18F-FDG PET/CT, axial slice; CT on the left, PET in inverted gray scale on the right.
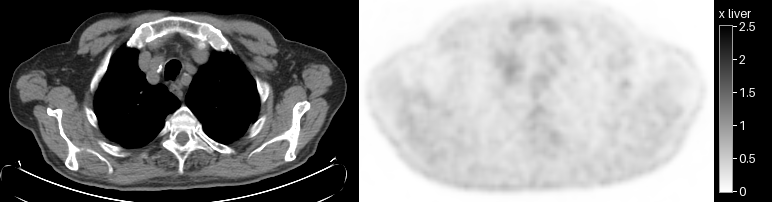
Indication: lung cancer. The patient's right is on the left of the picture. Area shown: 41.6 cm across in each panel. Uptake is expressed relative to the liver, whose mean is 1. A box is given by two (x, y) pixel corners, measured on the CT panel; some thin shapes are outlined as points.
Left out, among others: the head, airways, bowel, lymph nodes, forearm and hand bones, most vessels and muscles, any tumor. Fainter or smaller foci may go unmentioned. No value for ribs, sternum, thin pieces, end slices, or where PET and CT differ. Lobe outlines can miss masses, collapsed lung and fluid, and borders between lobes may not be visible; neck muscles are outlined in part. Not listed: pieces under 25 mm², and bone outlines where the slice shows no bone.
The slice passes through the chest.
On this slice:
- Upper lobe of the left lung: (186, 52)-(259, 143); about 0.3 x liver
- Upper lobe of the right lung: (94, 47)-(180, 147); about 0.3 x liver
- Left paraspinal muscles: (187, 150)-(212, 169); about 0.4 x liver
- Right paraspinal muscles: (147, 149)-(176, 170); about 0.4 x liver
- Left clavicle: (199, 40)-(205, 47)
- Left scapula: outline (303, 101) (309, 103) (309, 108) (299, 120) (300, 130) (294, 158) (285, 159) (289, 147) (286, 139) (272, 141) (259, 149) (290, 126) (293, 107); about 0.5 x liver
- Right scapula: outline (48, 109) (61, 110) (63, 132) (73, 144) (94, 150) (109, 166) (96, 154) (81, 150) (75, 156) (76, 169) (68, 167) (67, 143) (60, 133) (58, 120) (48, 114)
- Sternum: (149, 16)-(204, 38)
- Vertebrae (parts of two levels): (171, 107)-(196, 123) and outline (173, 124) (193, 126) (196, 136) (210, 149) (191, 150) (181, 165) (181, 171) (177, 156) (163, 145) (169, 139); about 0.6 x liver
- Right ribs: outline (108, 52) (110, 53) (104, 74) (91, 91) (91, 83) (97, 68) and (87, 110)-(96, 126) and (164, 123)-(169, 132) and (101, 143)-(123, 156)
- Left ribs: (222, 45)-(232, 51) and (257, 79)-(268, 102) and (250, 118)-(263, 136) and outline (197, 125) (199, 125) (201, 131) (210, 140) (226, 146) (231, 150) (229, 152) (221, 152) (214, 148) (198, 134) (196, 129)